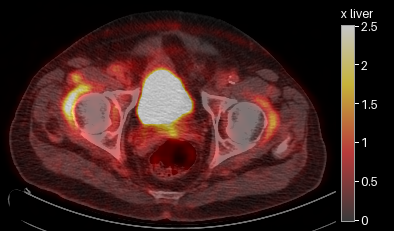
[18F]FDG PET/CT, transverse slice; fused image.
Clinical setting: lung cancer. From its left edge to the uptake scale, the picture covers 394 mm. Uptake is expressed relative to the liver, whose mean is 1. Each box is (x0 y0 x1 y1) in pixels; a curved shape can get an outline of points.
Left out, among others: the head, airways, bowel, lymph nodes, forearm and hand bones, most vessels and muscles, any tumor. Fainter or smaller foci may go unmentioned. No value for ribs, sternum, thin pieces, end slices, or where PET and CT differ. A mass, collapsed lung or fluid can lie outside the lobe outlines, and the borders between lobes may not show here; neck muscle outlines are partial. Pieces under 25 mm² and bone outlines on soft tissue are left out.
Pelvic level.
Bladder, (138 58 181 121), peak above the display maximum of 2.5 x liver. Left external iliac or femoral artery: (227 74 238 84). Right external iliac or femoral artery: (107 66 115 75). Left external iliac or femoral vein at (215 78 226 89). Right external iliac or femoral vein: (116 72 124 82). Left gluteus maximus, outline 297,155 303,159 301,168 278,188 199,205 190,205 187,202 190,195 213,183 274,166, about 0.3 x liver. Right gluteus maximus outline 38,143 101,168 139,191 143,200 139,203 130,202 86,181 50,169 37,155 35,147: about 0.3 x liver. Right gluteus medius, (32 94 55 139), about 0.3 x liver. Left gluteus minimus: (274 119 282 134). Right gluteus minimus at outline 55,106 59,107 66,124 78,140 69,138 55,124 53,117. The left iliopsoas muscle is at (227 77 268 98), about 0.3 x liver. The right iliopsoas muscle is at (76 66 114 88), about 0.5 x liver. The left pelvic bone around the acetabulum is at outline 203,92 234,100 220,116 220,123 235,137 253,143 250,148 227,157 213,167 210,164 216,150 215,129 212,117 203,105, about 0.4 x liver. Right pelvic bone around the acetabulum (83 89 138 158): about 0.6 x liver. Coccyx or lowest sacrum at (151 191 182 198). Left femur, (226 102 266 147) and (277 142 286 152), about 0.1 x liver. Right femur (72 92 110 136): about 0.3 x liver.
Increased uptake in or close to the bladder lies at (138 70 191 126); peak above the display maximum of 2.5 x liver.
There is also increased uptake at (64 88 82 115) (peak above the display maximum of 2.5 x liver).